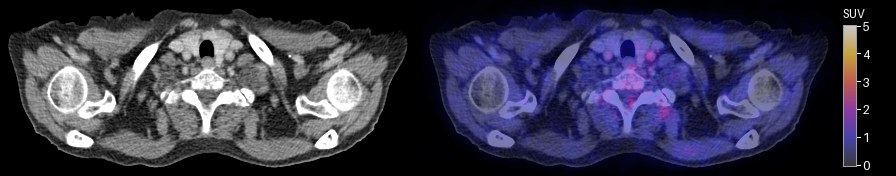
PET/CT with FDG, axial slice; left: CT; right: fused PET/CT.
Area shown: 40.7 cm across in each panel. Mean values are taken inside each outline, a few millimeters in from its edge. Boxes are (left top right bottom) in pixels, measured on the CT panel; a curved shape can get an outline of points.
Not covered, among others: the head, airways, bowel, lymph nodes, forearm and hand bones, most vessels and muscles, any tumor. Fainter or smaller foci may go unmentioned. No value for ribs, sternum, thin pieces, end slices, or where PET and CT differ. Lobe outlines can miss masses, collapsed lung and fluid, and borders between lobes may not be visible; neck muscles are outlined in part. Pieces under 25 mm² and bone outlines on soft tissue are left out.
Level of the thoracic inlet.
The left thyroid lobe is at (207 31 229 65), SUVmean 1.1. Right thyroid lobe: (184 31 206 55). Left deep back muscles, (213 107 239 134), SUVmean 0.8. Right deep back muscles, (170 106 197 133), SUVmean 0.9. Left clavicle at (250 36 274 68). Right clavicle at outline 152,45 156,46 152,56 132,84 131,78 135,61 145,49. The left humerus is at (325 69 362 112), SUVmean 0.3. Right humerus, (47 66 87 114), SUVmean 0.4. Left scapula (296 95 339 118) and (316 130 338 148): SUVmean 0.6. Right scapula (76 91 115 118) and (66 130 91 146): SUVmean 0.7. Vertebrae (parts of two levels) (179 69 224 88) and outline 185,91 193,92 205,108 209,108 221,94 229,98 229,102 219,104 213,109 209,130 202,131 201,114 195,105 181,96 and (165 91 178 102) and (222 91 247 105): SUVmean 1.5. Left rib: (241 89 252 102).